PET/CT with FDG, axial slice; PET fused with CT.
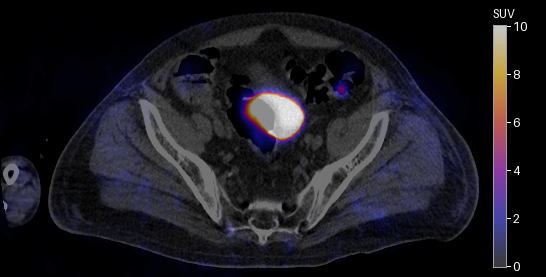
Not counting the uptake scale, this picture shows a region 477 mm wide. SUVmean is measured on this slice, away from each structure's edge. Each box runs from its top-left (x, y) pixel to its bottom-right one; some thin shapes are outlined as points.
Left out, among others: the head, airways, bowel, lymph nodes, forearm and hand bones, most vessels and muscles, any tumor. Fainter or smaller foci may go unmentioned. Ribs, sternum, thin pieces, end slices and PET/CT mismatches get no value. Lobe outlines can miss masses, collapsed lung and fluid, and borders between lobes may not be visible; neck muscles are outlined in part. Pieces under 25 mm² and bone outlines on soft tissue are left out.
Pelvis.
Outlined structures:
- Right iliac artery: (201, 108) to (213, 116)
- Left iliac vein: (311, 137) to (322, 148)
- Right iliac vein: (212, 117) to (225, 136)
- Left deep back muscles: (275, 234) to (288, 241)
- Right deep back muscles: (235, 229) to (256, 241)
- Left gluteus maximus: outline (395, 192) (422, 192) (428, 197) (428, 202) (416, 210) (395, 211) (348, 225) (322, 241) (309, 241) (320, 226) (336, 219) (351, 206); SUVmean 0.5
- Right gluteus maximus: outline (107, 182) (148, 189) (207, 217) (219, 231) (219, 241) (208, 241) (173, 222) (104, 201) (100, 186); SUVmean 0.2
- Left gluteus medius: outline (415, 123) (425, 123) (433, 132) (439, 149) (439, 178) (431, 184) (388, 188) (343, 202) (361, 180) (411, 147); SUVmean 0.5
- Right gluteus medius: outline (111, 112) (119, 117) (123, 139) (134, 153) (147, 165) (187, 188) (187, 195) (177, 195) (142, 181) (112, 178) (94, 167) (92, 156) (101, 120); SUVmean 0.4
- Left gluteus minimus: outline (395, 117) (407, 117) (414, 122) (404, 144) (376, 170) (357, 176) (385, 144); SUVmean 0.3
- Right gluteus minimus: outline (123, 106) (136, 109) (146, 138) (174, 166) (176, 173) (164, 170) (146, 158) (127, 136) (121, 122); SUVmean 0.2
- Left iliopsoas: (326, 96) to (387, 156); SUVmean 0.0
- Right iliopsoas: (146, 92) to (210, 151); SUVmean 0.0
- Left ilium: outline (381, 112) (387, 113) (387, 124) (377, 154) (350, 179) (323, 217) (308, 229) (308, 221) (318, 201) (321, 171) (346, 156) (364, 137) (373, 116); SUVmean 0.0
- Right ilium: outline (140, 101) (154, 105) (171, 137) (208, 167) (214, 190) (215, 220) (202, 207) (175, 165) (150, 140); SUVmean 0.0
- Sacrum: outline (316, 173) (320, 175) (317, 198) (309, 218) (298, 225) (297, 233) (275, 230) (261, 244) (258, 234) (252, 229) (232, 230) (225, 217) (219, 218) (212, 175) (215, 184) (225, 191) (236, 210) (244, 211) (256, 201) (269, 201) (280, 204) (281, 213) (289, 216) (298, 209) (298, 194); SUVmean 0.0
There is also increased uptake at (244, 92) to (304, 140) (peak above SUV 10, the top of the scale).